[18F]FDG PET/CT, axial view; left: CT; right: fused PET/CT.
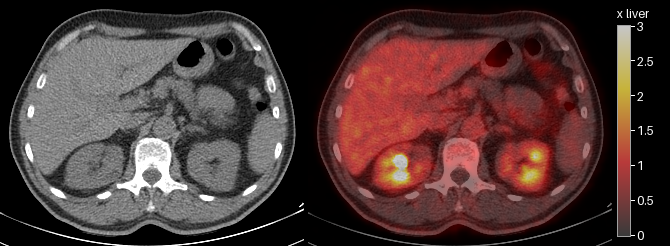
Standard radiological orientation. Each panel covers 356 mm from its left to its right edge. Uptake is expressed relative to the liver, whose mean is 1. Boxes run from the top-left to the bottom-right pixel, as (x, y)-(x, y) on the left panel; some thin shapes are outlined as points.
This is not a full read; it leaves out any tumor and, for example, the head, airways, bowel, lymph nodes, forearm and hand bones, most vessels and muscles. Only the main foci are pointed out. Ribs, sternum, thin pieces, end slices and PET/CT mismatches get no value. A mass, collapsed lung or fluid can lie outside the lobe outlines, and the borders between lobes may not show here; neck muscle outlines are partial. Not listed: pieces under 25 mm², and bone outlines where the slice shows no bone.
Abdominal level.
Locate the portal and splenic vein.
At (103, 96)-(143, 109).
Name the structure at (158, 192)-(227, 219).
Left deep back muscles, mean uptake 0.3 times the liver's.
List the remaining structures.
Stomach: (172, 40)-(213, 78); mean uptake 0.5 times the liver's
Pancreas: (153, 76)-(193, 108); mean uptake 0.5 times the liver's
Left ribs: (267, 77)-(275, 91) and (273, 107)-(278, 117) and (275, 144)-(281, 157) and (243, 186)-(255, 195) and (199, 195)-(213, 200)
Inferior vena cava: (120, 113)-(146, 128); mean uptake 0.8 times the liver's
Spleen: (248, 114)-(274, 172); mean uptake 0.5 times the liver's
Right psoas: (127, 166)-(130, 174)
Aorta: (153, 115)-(175, 136); mean uptake 0.8 times the liver's
Right ribs: (37, 74)-(44, 88) and (28, 106)-(33, 117) and (25, 144)-(32, 161) and (51, 188)-(64, 197) and (98, 192)-(110, 198)
Right kidney: (66, 144)-(123, 189); mean uptake 2.0 times the liver's
Liver: (31, 36)-(190, 173); mean uptake on this slice 1.0 times the whole liver's mean
Left adrenal gland: (185, 123)-(199, 131)
Right deep back muscles: (73, 193)-(144, 221); mean uptake 0.3 times the liver's
Vertebra: (117, 138)-(186, 194); mean uptake 0.8 times the liver's
Left kidney: (188, 140)-(240, 190); mean uptake 1.4 times the liver's
On PET there is increased uptake at (215, 170)-(229, 181) and (223, 152)-(231, 159), in or next to the left kidney (brightest of these: peak above 3 times the liver's mean, the top of the scale). Increased uptake in or close to the right kidney lies at (81, 154)-(100, 182); peak above 3 times the liver's mean, the top of the scale.